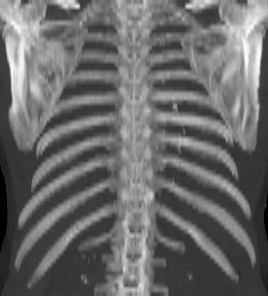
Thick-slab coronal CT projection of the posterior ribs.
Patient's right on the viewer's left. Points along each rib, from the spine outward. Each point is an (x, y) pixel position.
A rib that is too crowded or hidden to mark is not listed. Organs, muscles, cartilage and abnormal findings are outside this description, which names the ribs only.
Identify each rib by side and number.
Right 1st rib: (104, 8)
Right 2nd rib: (104, 20)
Right 3rd rib: (104, 37)
Right 4th rib: (104, 58) (83, 56)
Right 5th rib: (104, 76) (83, 76)
Right 6th rib: (104, 97) (83, 99) (62, 106)
Right 7th rib: (104, 118) (84, 122) (63, 131)
Right 8th rib: (105, 139) (84, 146) (64, 158)
Right 9th rib: (106, 160) (85, 168) (65, 180)
Right 10th rib: (106, 183) (86, 195) (65, 208)
Right 11th rib: (106, 210) (85, 223) (62, 243)
Right 12th rib: (105, 237) (83, 245)
Left 1st rib: (162, 8) (183, 12)
Left 2nd rib: (162, 20) (182, 22)
Left 3rd rib: (162, 37)
Left 4th rib: (162, 57) (183, 56)
Left 5th rib: (162, 75) (183, 73)
Left 6th rib: (162, 97) (183, 96) (204, 101)
Left 7th rib: (163, 116) (184, 118) (205, 124)
Left 8th rib: (163, 137) (184, 143) (205, 149)
Left 9th rib: (164, 160) (185, 166) (206, 178)
Left 10th rib: (165, 184) (186, 196) (206, 207)
Left 11th rib: (165, 212) (185, 225) (204, 243)
Left 12th rib: (163, 241) (182, 248)